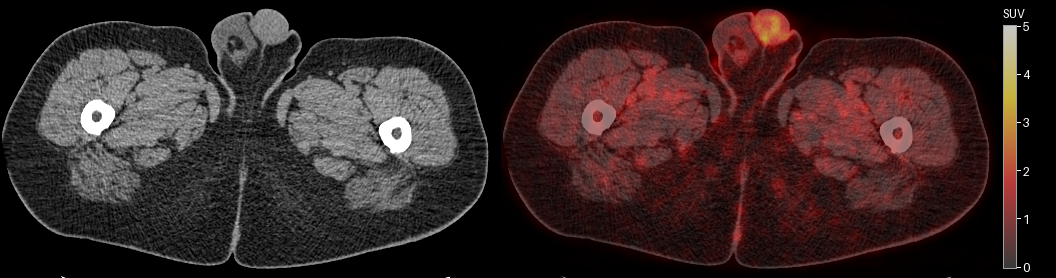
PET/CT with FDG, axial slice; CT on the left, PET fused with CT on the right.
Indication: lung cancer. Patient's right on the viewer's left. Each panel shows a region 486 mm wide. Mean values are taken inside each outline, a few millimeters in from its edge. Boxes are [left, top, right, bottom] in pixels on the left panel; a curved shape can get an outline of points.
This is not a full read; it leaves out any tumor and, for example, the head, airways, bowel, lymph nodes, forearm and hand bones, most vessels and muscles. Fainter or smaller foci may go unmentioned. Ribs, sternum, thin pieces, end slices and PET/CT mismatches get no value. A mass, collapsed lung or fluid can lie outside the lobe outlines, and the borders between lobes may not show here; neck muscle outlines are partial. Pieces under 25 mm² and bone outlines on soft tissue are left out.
Level of the upper thighs, below the pelvic bones.
[{"structure": "left gluteus maximus", "location": "[351, 170, 405, 208]", "uptake": "SUVmean 0.6"}, {"structure": "right gluteus maximus", "location": "[75, 153, 134, 197]", "uptake": "SUVmean 0.7"}, {"structure": "left femur", "location": "[379, 116, 411, 152]", "uptake": "SUVmean 0.8"}, {"structure": "right femur", "location": "[80, 99, 114, 134]", "uptake": "SUVmean 0.8"}]